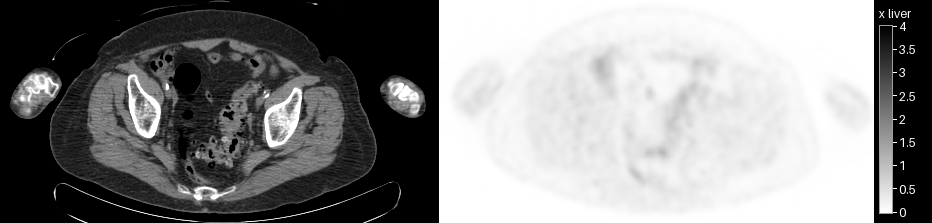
FDG PET/CT, axial view; left: CT; right: PET, darker meaning more uptake.
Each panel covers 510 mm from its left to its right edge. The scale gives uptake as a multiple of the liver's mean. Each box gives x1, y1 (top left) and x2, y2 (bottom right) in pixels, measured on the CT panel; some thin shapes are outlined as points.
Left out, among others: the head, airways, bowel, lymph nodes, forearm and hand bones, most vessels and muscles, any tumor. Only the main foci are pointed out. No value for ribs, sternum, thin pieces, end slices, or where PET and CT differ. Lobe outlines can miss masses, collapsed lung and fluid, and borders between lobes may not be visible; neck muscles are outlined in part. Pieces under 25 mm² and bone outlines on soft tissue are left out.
Pelvis.
[{"structure": "left external iliac or femoral artery", "location": "x1=263 y1=90 x2=269 y2=98"}, {"structure": "right external iliac or femoral artery", "location": "x1=163 y1=84 x2=168 y2=89"}, {"structure": "left external iliac vein", "location": "x1=256 y1=96 x2=263 y2=106"}, {"structure": "right external iliac vein", "location": "x1=165 y1=89 x2=172 y2=99"}, {"structure": "left gluteus maximus", "location": "x1=238 y1=147 x2=332 y2=197", "uptake": "mean uptake 0.3 times the liver's"}, {"structure": "right gluteus maximus", "location": "outline 93,127 158,166 177,193 165,193 143,179 99,160 91,150", "uptake": "mean uptake 0.3 times the liver's"}, {"structure": "left gluteus medius", "location": "x1=285 y1=94 x2=340 y2=153", "uptake": "mean uptake 0.3 times the liver's"}, {"structure": "right gluteus medius", "location": "x1=89 y1=79 x2=121 y2=135", "uptake": "mean uptake 0.3 times the liver's"}, {"structure": "left gluteus minimus", "location": "outline 308,91 316,94 314,114 300,136 288,144 303,115 305,94", "uptake": "mean uptake 0.3 times the liver's"}, {"structure": "right gluteus minimus", "location": "x1=113 y1=76 x2=134 y2=131", "uptake": "mean uptake 0.3 times the liver's"}, {"structure": "left iliopsoas", "location": "outline 299,75 306,76 308,81 293,88 280,102 266,106 266,100 276,89", "uptake": "mean uptake 0.3 times the liver's"}, {"structure": "right iliopsoas", "location": "outline 129,65 137,67 158,84 162,91 160,101 152,98 138,79 126,69", "uptake": "mean uptake 0.3 times the liver's"}, {"structure": "left ilium and acetabulum", "location": "x1=264 y1=88 x2=301 y2=146", "uptake": "mean uptake 0.3 times the liver's"}, {"structure": "right ilium", "location": "x1=127 y1=75 x2=160 y2=137", "uptake": "mean uptake 0.5 times the liver's"}, {"structure": "sacrum", "location": "x1=178 y1=186 x2=235 y2=199"}]